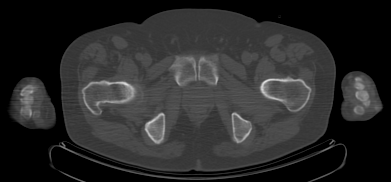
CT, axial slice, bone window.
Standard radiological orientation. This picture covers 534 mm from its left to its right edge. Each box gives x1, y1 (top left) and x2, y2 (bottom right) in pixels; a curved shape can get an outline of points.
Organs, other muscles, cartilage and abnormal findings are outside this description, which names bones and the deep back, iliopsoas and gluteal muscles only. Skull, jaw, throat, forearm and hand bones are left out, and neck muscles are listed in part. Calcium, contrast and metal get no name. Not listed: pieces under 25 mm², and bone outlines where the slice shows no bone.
Pelvic level.
The left pubic bone is at x1=198 y1=56 x2=218 y2=85. The left ischium is at x1=231 y1=112 x2=251 y2=143. Right pubic bone at x1=170 y1=56 x2=196 y2=86. The right ischium is at x1=145 y1=113 x2=164 y2=143. Left femur: x1=259 y1=77 x2=310 y2=111. Right femur at x1=82 y1=80 x2=139 y2=114. Left gluteus maximus: outline 296,116 300,118 297,131 264,149 244,156 219,156 215,152 216,147 223,144 246,145 272,125. Right gluteus maximus at outline 89,116 123,126 145,145 162,147 179,144 182,146 182,151 173,157 158,157 134,152 97,136 91,130 88,122. Left iliopsoas at x1=257 y1=57 x2=275 y2=73. Right iliopsoas at x1=118 y1=57 x2=136 y2=76.